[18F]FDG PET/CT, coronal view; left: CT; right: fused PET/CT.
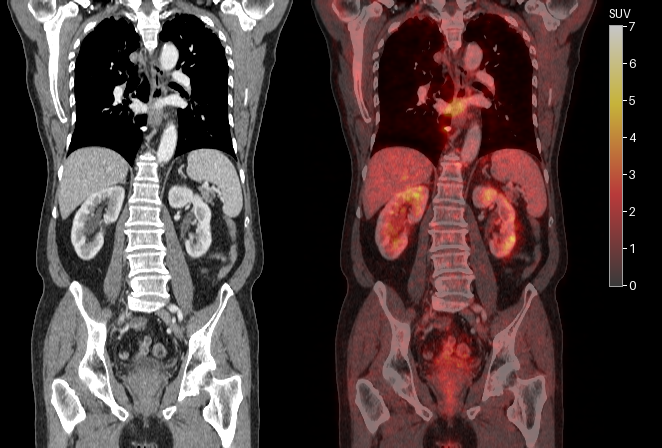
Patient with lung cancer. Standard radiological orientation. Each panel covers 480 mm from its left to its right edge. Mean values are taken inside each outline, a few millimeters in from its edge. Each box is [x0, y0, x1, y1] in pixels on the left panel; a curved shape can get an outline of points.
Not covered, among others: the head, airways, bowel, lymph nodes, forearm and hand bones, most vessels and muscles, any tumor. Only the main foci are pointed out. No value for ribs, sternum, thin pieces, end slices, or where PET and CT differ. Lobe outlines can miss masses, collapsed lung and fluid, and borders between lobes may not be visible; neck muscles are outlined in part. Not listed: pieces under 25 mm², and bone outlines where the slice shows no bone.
The plane lies in the back part of the trunk.
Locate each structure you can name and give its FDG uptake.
Outlined structures:
- Right adrenal: [121, 178, 125, 185]
- Bladder: [134, 358, 165, 372]; SUV up to 3.1 here
- Left kidney: [168, 187, 210, 256]; mean SUV 2.5
- Right kidney: [71, 186, 123, 260]; mean SUV 2.5
- Liver: [58, 148, 128, 218]; mean SUV 2.0
- Lower lobe of the left lung: [174, 88, 236, 158]; mean SUV 0.6
- Lower lobe of the right lung: [68, 88, 145, 166] and [132, 82, 147, 100]; mean SUV 0.6
- Upper lobe of the left lung: [159, 15, 227, 89]; mean SUV 0.5
- Upper lobe of the right lung: [74, 17, 139, 93]; mean SUV 0.5
- Pancreas: [200, 189, 213, 201]; mean SUV 1.6
- Spleen: [187, 150, 242, 216]; mean SUV 1.8
- Aorta: [157, 126, 175, 162] and [160, 45, 177, 70]; mean SUV 1.4
- Left iliac artery: [169, 304, 182, 321]
- Left iliac vein: [155, 307, 169, 321] and [171, 322, 182, 338]; mean SUV 1.0
- Right iliac vein: [117, 313, 123, 325]
- Portal or splenic vein: [204, 184, 207, 186]
- Pulmonary artery: [171, 71, 189, 87]; mean SUV 1.9
- Left gluteus medius: [221, 298, 246, 370]; mean SUV 0.8
- Right gluteus medius: [45, 292, 74, 383]; mean SUV 0.7
- Left gluteus minimus: [210, 319, 229, 372]; mean SUV 1.0
- Right gluteus minimus: outline 77,321 81,321 86,334 83,357 79,360 73,374 60,378 70,363 75,350; mean SUV 0.9
- Left psoas muscle: [161, 210, 191, 314]; mean SUV 0.7
- Left iliopsoas muscle: [187, 296, 219, 335]; mean SUV 0.8
- Right psoas muscle: [104, 208, 126, 295]; mean SUV 0.6
- Right iliopsoas muscle: [84, 289, 107, 320]; mean SUV 0.6
- Left iliac bone and acetabulum: outline 224,283 227,283 233,293 229,296 219,318 215,322 209,339 209,353 215,366 211,370 198,375 196,381 199,387 195,395 187,395 178,400 185,364 188,359 188,341 216,312 220,305 220,291; mean SUV 0.7
- Left ischiopubic ramus and ischium: [162, 405, 175, 419]; mean SUV 0.8
- Right iliac bone, acetabulum and ischium: outline 72,281 76,281 79,285 81,303 84,310 94,321 104,326 105,338 102,355 107,369 111,396 116,405 128,412 126,419 123,421 113,413 109,404 92,393 89,381 80,376 79,366 86,351 88,334 84,319 70,291 70,283; mean SUV 0.7
- Sacrum: [127, 296, 162, 312]; mean SUV 1.4
- Left clavicle: [213, 0, 219, 3]
- Right clavicle: [74, 0, 89, 6]
- Left femur: [195, 369, 241, 447]; mean SUV 0.5
- Right femur: [51, 379, 84, 434] and [80, 377, 89, 385]; mean SUV 0.4
- Left humerus: [241, 0, 273, 20]; mean SUV 0.4
- Right humerus: [28, 0, 56, 21]; mean SUV 0.8
- Left scapula: [221, 0, 255, 31] and [245, 92, 246, 100]; mean SUV 0.7
- Right scapula: outline 69,0 75,2 77,10 74,16 67,16 61,22 58,32 56,93 59,106 65,118 65,121 60,121 51,95 49,80 50,51 43,22 50,21 57,7 64,6; mean SUV 1.1
- Vertebrae (parts of 11 levels): [119, 0, 140, 8] and [153, 0, 172, 6] and [137, 11, 158, 29] and [140, 30, 156, 44] and [145, 45, 154, 48] and [141, 154, 152, 158] and [135, 163, 156, 181] and [129, 184, 159, 203] and [124, 206, 162, 226] and [124, 229, 164, 250] and [127, 251, 167, 276] and [130, 276, 169, 297]; mean SUV 1.1
- Right ribs: [126, 13, 135, 20] and [84, 22, 94, 33] and [73, 39, 78, 48] and [68, 52, 73, 59] and [68, 62, 73, 70] and [70, 77, 73, 89] and [70, 96, 74, 106] and [71, 112, 75, 125] and [66, 135, 70, 149] and [58, 167, 62, 181] and [52, 208, 55, 216]
- Left ribs: [160, 11, 168, 18] and [202, 17, 213, 25] and [218, 32, 225, 40] and [226, 47, 231, 53] and [228, 60, 233, 68] and [228, 77, 231, 85] and [228, 96, 231, 106] and [229, 114, 233, 126] and [232, 139, 236, 153] and [240, 171, 243, 183] and [245, 217, 248, 226]
On PET there is increased uptake at [205, 236, 209, 241], in or next to the left kidney (SUV up to 4.5 here). On PET there is increased uptake at [109, 193, 114, 198], in or next to the right kidney (SUV up to 4.9 here).